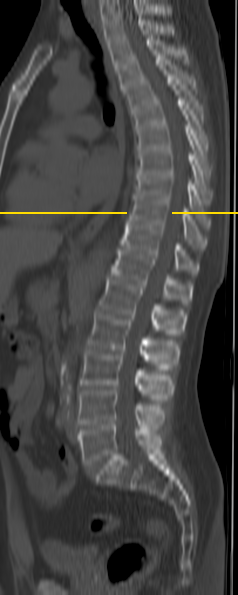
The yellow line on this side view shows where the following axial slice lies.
The line runs through the body of T10.
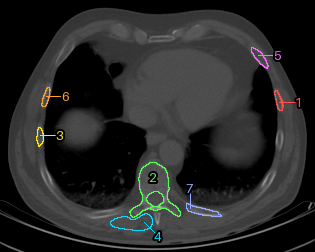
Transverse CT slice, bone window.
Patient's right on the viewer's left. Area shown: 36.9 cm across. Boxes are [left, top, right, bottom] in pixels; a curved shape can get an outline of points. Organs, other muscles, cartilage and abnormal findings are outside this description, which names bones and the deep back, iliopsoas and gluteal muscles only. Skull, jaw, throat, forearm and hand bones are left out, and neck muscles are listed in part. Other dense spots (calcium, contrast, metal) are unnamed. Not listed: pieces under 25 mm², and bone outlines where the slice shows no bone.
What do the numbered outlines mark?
1: left 7th rib
2: T10 vertebra
3: right 8th rib
4: right deep back muscles
5: left 6th rib
6: right 7th rib
7: left 10th rib
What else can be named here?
Part of T9: [154, 212, 160, 223]
Left 8th rib: [275, 131, 282, 149]
Left 9th rib: [257, 171, 275, 197]
Right 6th rib: [56, 42, 72, 65]
Right 9th rib: [40, 169, 59, 200]
Right 10th rib: [89, 208, 121, 218]
Sternum: [148, 35, 173, 42]
Left deep back muscles: [162, 213, 205, 230]